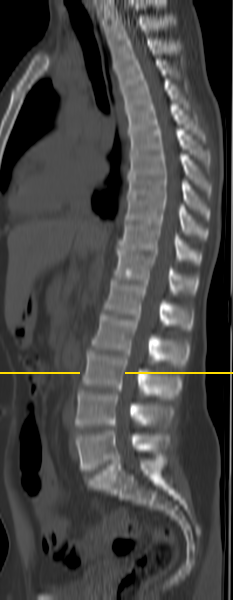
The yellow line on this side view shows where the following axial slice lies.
The line crosses the L3 vertebral body.
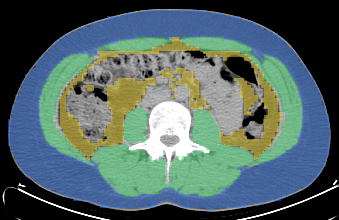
Transverse CT slice, soft-tissue window, with three tissues tinted.
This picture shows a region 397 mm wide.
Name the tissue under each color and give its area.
Green: skeletal muscle, 183 cm²
Yellow: visceral fat, 90 cm²
Blue: subcutaneous fat, 269 cm²